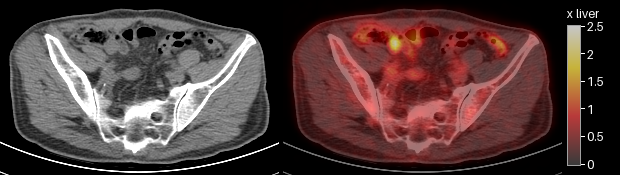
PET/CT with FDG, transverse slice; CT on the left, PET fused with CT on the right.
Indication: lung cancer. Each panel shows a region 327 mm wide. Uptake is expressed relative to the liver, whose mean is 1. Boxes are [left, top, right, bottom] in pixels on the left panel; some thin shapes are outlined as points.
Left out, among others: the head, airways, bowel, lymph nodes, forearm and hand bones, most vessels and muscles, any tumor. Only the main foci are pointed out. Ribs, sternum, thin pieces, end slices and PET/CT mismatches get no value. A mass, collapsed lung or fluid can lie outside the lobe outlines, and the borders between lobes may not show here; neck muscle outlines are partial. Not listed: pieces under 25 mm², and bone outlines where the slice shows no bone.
Pelvic level.
Structures:
- Left iliac artery: [176, 65, 182, 70]
- Right iliac artery: [101, 62, 113, 68]
- Left iliac vein: [169, 70, 184, 81]
- Right iliac vein: [101, 69, 111, 77]
- Left paraspinal muscles: [150, 147, 155, 150]
- Left gluteus maximus: [170, 116, 242, 152]; about 0.3 x liver
- Right gluteus maximus: outline 30,99 41,103 56,116 76,127 97,134 102,148 92,150 82,147 40,128 31,116 28,106; about 0.3 x liver
- Left gluteus medius: outline 254,58 260,63 259,75 248,102 240,109 199,120 202,112 243,76; about 0.3 x liver
- Right gluteus medius: outline 25,42 31,45 33,55 45,75 75,105 76,110 73,113 62,113 34,99 27,92 18,57 19,48; about 0.4 x liver
- Left gluteus minimus: outline 249,49 254,55 245,72 234,84 216,95 215,91 232,75
- Right gluteus minimus: outline 35,38 42,41 49,59 65,82 65,91 54,82 36,55; about 0.4 x liver
- Left iliopsoas muscle: [179, 43, 239, 81]; about 0.3 x liver
- Right iliopsoas muscle: outline 52,29 76,50 80,51 86,46 97,49 102,54 102,60 92,69 81,69 51,34; about 0.4 x liver
- Left iliac bone: outline 247,35 255,42 247,49 232,74 209,95 195,116 177,130 177,109 187,92 186,87 214,77 230,61; about 0.7 x liver
- Right iliac bone: outline 47,34 59,42 69,59 84,73 92,90 95,119 83,110 53,63 44,36; about 0.7 x liver
- Sacrum: [94, 87, 185, 152]; about 0.6 x liver
There is also increased uptake at [109, 40, 113, 46] (up to 2.3 x liver), outside the named organs.